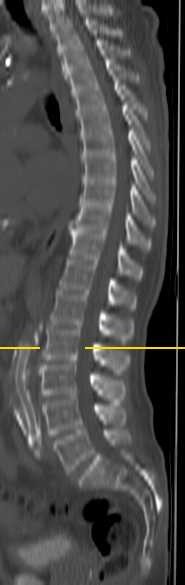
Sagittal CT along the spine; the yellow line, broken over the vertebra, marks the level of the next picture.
The line runs through the body of L2.
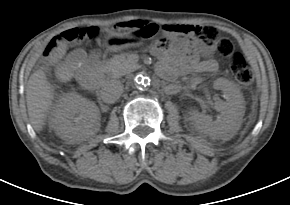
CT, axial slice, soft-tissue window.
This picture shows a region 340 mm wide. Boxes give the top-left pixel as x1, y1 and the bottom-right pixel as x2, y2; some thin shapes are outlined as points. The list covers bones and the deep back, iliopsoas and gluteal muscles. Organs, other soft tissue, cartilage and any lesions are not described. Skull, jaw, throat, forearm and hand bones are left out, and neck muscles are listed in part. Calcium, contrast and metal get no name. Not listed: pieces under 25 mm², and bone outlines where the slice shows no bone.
On this slice:
- L2 vertebra: x1=104 y1=98 x2=165 y2=158
- Left 11th rib: x1=253 y1=122 x2=261 y2=134
- Right 11th rib: x1=28 y1=125 x2=33 y2=136
- Left deep back muscles: x1=149 y1=144 x2=208 y2=181
- Right deep back muscles: x1=77 y1=147 x2=139 y2=182
- Left psoas: x1=166 y1=105 x2=178 y2=132
- Right psoas: x1=108 y1=111 x2=118 y2=131